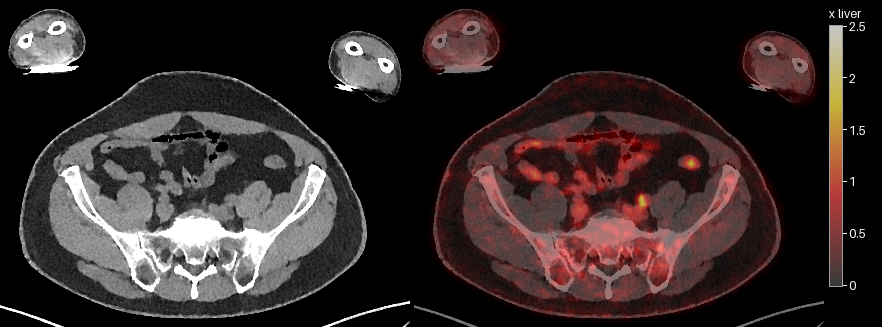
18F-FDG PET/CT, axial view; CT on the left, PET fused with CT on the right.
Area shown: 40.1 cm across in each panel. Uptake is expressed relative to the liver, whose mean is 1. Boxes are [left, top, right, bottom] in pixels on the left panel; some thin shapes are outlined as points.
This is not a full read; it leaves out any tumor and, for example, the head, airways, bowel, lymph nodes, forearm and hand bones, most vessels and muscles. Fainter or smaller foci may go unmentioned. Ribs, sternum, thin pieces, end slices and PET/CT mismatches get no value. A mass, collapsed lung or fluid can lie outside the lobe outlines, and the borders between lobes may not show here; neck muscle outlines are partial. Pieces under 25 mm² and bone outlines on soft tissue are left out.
The slice passes through the pelvis.
Anatomy and uptake:
- Left iliac artery: [225, 195, 236, 206]
- Right iliac artery: [158, 193, 170, 201]
- Left iliac vein: [209, 202, 231, 220]; mean uptake 0.8 times the liver's
- Right iliac vein: [157, 202, 171, 218]
- Left deep back muscles: [200, 275, 231, 298]; mean uptake 0.3 times the liver's
- Right deep back muscles: [160, 273, 188, 298]; mean uptake 0.3 times the liver's
- Left gluteus maximus: [257, 267, 294, 291]; mean uptake 0.2 times the liver's
- Right gluteus maximus: [77, 263, 134, 295]; mean uptake 0.2 times the liver's
- Left gluteus medius: [263, 190, 333, 269]; mean uptake 0.2 times the liver's
- Right gluteus medius: [49, 195, 127, 269]; mean uptake 0.2 times the liver's
- Right gluteus minimus: outline 63,187 68,190 74,203 87,216 90,223 86,223 72,214 64,200
- Left iliopsoas: [235, 172, 307, 228]; mean uptake 0.1 times the liver's
- Right iliopsoas: [84, 181, 151, 231]; mean uptake 0.1 times the liver's
- Left ilium: outline 310,163 320,166 326,174 314,202 272,240 258,264 254,283 238,293 233,274 252,245 253,229 262,234 271,231 296,207 307,182; mean uptake 0.6 times the liver's
- Right ilium: outline 72,165 79,166 83,188 97,213 118,231 138,234 138,246 157,275 157,283 151,291 132,279 129,263 118,244 81,210 69,183 61,174 63,169; mean uptake 0.5 times the liver's
- Sacrum: [138, 217, 252, 294]; mean uptake 0.6 times the liver's